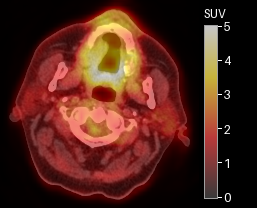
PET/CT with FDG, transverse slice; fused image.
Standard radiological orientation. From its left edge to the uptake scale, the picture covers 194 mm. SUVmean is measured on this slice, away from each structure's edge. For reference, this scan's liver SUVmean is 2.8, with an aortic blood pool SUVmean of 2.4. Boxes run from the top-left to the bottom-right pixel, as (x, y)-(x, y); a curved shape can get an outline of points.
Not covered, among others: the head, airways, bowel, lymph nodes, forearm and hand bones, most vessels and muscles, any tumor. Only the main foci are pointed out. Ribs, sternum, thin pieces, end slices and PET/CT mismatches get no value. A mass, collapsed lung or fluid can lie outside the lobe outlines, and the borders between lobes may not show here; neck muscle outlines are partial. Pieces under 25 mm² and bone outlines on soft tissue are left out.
Level of the upper cervical spine.
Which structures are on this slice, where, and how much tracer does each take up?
Cervical vertebrae (parts of two levels): outline (61, 107) (66, 108) (67, 117) (74, 108) (86, 108) (88, 115) (79, 129) (94, 139) (112, 133) (107, 126) (109, 111) (122, 117) (124, 128) (131, 124) (129, 119) (136, 122) (136, 127) (121, 130) (113, 141) (92, 147) (72, 132) (71, 123) (61, 115) and (91, 110)-(103, 121); SUVmean about 2.0
There is a focus of increased uptake at the level of the upper neck, near the midline, in front of the spine (peak over SUV 5, where the scale ends), at (87, 52)-(125, 86).